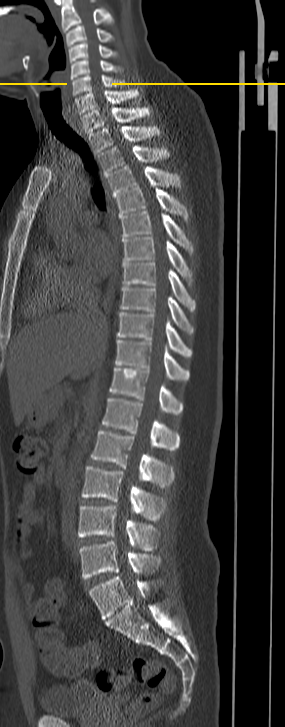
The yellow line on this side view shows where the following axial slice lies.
The line crosses the C6 vertebral body.
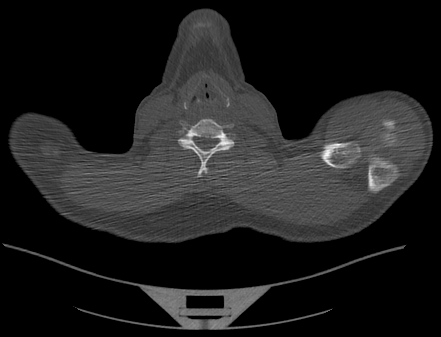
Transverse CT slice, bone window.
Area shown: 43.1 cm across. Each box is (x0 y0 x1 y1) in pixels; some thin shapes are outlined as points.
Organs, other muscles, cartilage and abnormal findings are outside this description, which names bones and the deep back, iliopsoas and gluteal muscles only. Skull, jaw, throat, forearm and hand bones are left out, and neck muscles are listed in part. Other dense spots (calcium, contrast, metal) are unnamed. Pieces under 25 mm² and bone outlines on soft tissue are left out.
| Structure | Location |
|---|---|
| C6 vertebra | outline 204,119 221,126 232,125 222,131 227,139 232,138 229,134 236,134 236,138 231,147 211,154 205,163 206,173 201,171 200,175 200,157 192,148 183,147 178,142 184,135 177,131 183,128 181,122 192,126 |
| left clavicle | (320 142 361 167) |
| left humerus | (374 119 398 152) |
| left scapula | (365 138 397 191) |
| left deep back muscles (part) | (212 155 239 185) |
| right deep back muscles (part) | (172 157 194 181) |